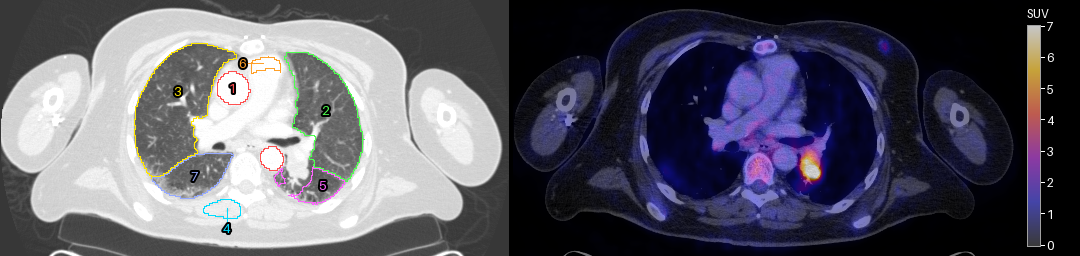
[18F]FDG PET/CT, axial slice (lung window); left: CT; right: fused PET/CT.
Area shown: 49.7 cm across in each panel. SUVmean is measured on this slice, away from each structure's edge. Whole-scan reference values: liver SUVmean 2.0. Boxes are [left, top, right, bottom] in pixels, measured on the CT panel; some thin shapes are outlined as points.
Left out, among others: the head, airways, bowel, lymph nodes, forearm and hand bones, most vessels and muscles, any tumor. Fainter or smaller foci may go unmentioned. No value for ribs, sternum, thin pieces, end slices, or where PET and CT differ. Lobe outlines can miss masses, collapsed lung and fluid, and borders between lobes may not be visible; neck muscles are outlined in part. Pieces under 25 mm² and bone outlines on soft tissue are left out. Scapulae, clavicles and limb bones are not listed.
Chest.
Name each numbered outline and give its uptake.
1: aorta, mean SUV 1.5, below the liver
2: upper lobe of the left lung, mean SUV 0.5, well below the liver
3: upper lobe of the right lung, mean SUV 0.4, well below the liver
4: right paraspinal muscles, mean SUV 0.6
5: lower lobe of the left lung, mean SUV 0.5, well below the liver
6: top of the right ventricular outflow tract or start of the pulmonary artery
7: lower lobe of the right lung, mean SUV 0.6, well below the liver
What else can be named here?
Pulmonary artery: outline 266,69 280,73 270,102 233,135 203,144 200,134 204,129 217,125 245,105 252,96 251,74; mean SUV 1.4, below the liver
Left paraspinal muscles: [251, 200, 290, 221]; mean SUV 0.8
Sternum: [240, 37, 263, 53]
Vertebra: [232, 153, 260, 184] and [229, 191, 263, 205]; mean SUV 2.8
Right ribs: [157, 40, 187, 64] and [129, 91, 137, 112] and [127, 136, 134, 161] and [144, 183, 168, 202] and [217, 187, 228, 195]
Left ribs: [345, 80, 362, 108] and [365, 133, 370, 155] and [352, 168, 364, 188] and [314, 200, 339, 212]
Focal uptake in the left lung field, in or next to the lower lobe of the left lung, at [286, 151, 309, 182]: peak above the display maximum of SUV 7.